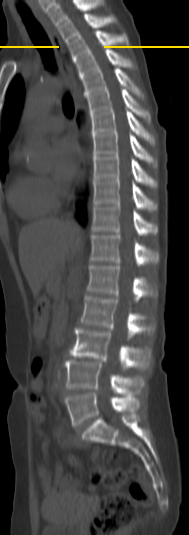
The yellow line on this side view shows where the following axial slice lies.
The line runs through the body of T3.
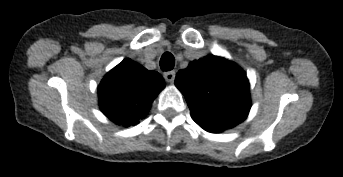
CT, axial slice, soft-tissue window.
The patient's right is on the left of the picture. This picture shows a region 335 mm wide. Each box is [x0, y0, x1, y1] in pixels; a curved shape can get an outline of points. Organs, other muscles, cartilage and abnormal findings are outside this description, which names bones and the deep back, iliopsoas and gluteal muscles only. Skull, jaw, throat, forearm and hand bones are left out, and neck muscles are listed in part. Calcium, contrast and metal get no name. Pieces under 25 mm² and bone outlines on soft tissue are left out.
On this slice:
- T3 vertebra: [158, 86, 182, 110] and [155, 117, 178, 136]
- Part of T4: [185, 126, 196, 137] and [174, 116, 184, 123] and [145, 125, 152, 131]
- Left 1st rib: [212, 47, 230, 60]
- Left 2nd rib: [247, 71, 254, 88]
- Left 3rd rib: [246, 105, 256, 120]
- Left 4th rib: outline 185,112 188,113 202,131 234,136 226,140 206,138 186,121
- Right 1st rib: [106, 58, 121, 71]
- Right 2nd rib: [91, 82, 96, 92]
- Right 3rd rib: [95, 111, 107, 122]
- Right 4th rib: [115, 114, 153, 136]
- Left clavicle: [183, 29, 203, 47]
- Right clavicle: [130, 30, 158, 48]
- Left scapula: outline 285,93 295,94 297,98 285,105 273,129 273,147 265,149 264,142 257,138 237,152 244,140 259,134 274,121 280,98
- Right scapula: outline 53,77 64,80 69,105 92,128 77,119 72,124 73,137 66,136 67,121 60,93 48,83
- Left deep back muscles: [172, 128, 193, 147]
- Right deep back muscles: [143, 126, 165, 145]